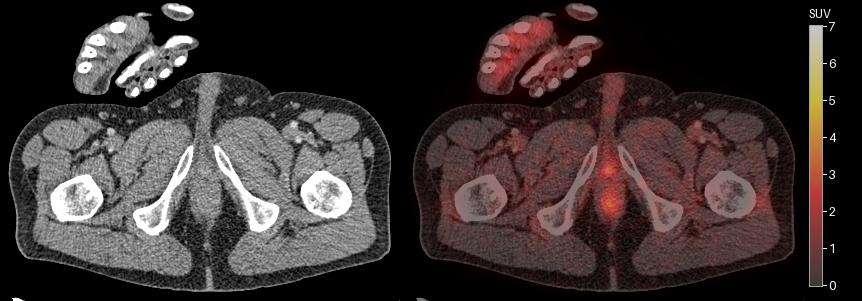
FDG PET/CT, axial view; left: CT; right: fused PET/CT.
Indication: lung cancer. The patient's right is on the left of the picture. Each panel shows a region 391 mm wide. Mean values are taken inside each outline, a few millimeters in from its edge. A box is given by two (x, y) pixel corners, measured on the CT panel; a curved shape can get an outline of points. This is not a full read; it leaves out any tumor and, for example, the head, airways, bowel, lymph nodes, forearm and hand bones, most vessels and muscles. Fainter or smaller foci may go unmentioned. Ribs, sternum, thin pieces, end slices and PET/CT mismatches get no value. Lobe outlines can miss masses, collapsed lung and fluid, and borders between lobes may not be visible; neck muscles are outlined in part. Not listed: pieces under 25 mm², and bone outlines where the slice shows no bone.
Pelvis.
[{"structure": "left gluteus maximus", "location": "(232, 217)-(370, 273)", "uptake": "mean SUV 0.5"}, {"structure": "right gluteus maximus", "location": "(40, 223)-(188, 273)", "uptake": "mean SUV 0.4"}, {"structure": "left iliopsoas muscle", "location": "(300, 148)-(321, 172)", "uptake": "mean SUV 0.7"}, {"structure": "right iliopsoas muscle", "location": "(83, 156)-(105, 176)", "uptake": "mean SUV 0.7"}, {"structure": "left ischiopubic ramus and ischium", "location": "outline (214, 145) (222, 149) (240, 184) (249, 194) (277, 206) (276, 219) (267, 229) (260, 232) (251, 229) (246, 209) (218, 165)", "uptake": "mean SUV 0.6"}, {"structure": "right ischiopubic ramus and ischium", "location": "outline (188, 146) (193, 146) (190, 165) (168, 203) (167, 225) (151, 235) (138, 227) (134, 211) (151, 205) (163, 195)", "uptake": "mean SUV 0.6"}, {"structure": "left femur", "location": "(301, 171)-(352, 217)", "uptake": "mean SUV 0.5"}, {"structure": "right femur", "location": "(50, 174)-(102, 221)", "uptake": "mean SUV 0.5"}]